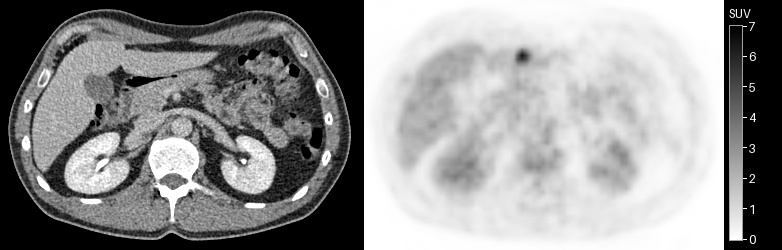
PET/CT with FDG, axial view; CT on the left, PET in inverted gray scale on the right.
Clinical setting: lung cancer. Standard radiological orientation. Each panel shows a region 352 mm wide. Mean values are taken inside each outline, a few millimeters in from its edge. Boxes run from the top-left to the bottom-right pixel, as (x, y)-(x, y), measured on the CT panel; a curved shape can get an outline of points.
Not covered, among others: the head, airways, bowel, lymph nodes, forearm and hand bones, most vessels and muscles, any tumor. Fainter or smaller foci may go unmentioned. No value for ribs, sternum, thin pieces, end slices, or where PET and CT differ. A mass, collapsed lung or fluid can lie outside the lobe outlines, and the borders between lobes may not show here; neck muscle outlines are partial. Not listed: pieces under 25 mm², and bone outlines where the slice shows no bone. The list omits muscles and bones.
The slice passes through the abdomen.
[{"structure": "gallbladder", "location": "(84, 75)-(113, 103)", "uptake": "SUVmean 1.2, below the liver"}, {"structure": "left kidney", "location": "(221, 135)-(274, 194)", "uptake": "SUVmean 2.2, similar to the liver"}, {"structure": "right kidney", "location": "(64, 132)-(128, 194)", "uptake": "SUVmean 2.3, similar to the liver"}, {"structure": "liver", "location": "outline (89, 41) (120, 41) (126, 50) (143, 52) (216, 52) (216, 55) (202, 65) (165, 74) (132, 74) (118, 65) (105, 75) (86, 75) (83, 88) (94, 101) (93, 118) (43, 171) (35, 161) (32, 141) (38, 101) (64, 56)", "uptake": "SUVmean 2.1 away from the focus"}, {"structure": "pancreas", "location": "(135, 78)-(190, 112) and (195, 82)-(211, 92)", "uptake": "SUVmean 1.8, similar to the liver"}, {"structure": "stomach", "location": "(167, 70)-(213, 83)"}, {"structure": "aorta", "location": "(171, 118)-(191, 135)", "uptake": "SUVmean 2.0, similar to the liver"}, {"structure": "inferior vena cava", "location": "(135, 112)-(163, 132)", "uptake": "SUVmean 1.7, below the liver"}]
Focal uptake in the liver, at (153, 51)-(164, 61): peak SUV 6.4 in this picture.